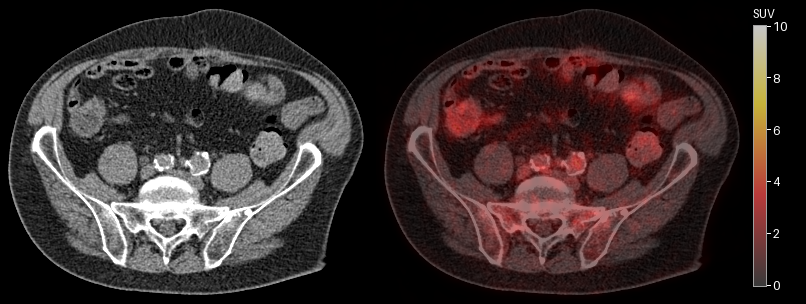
FDG PET/CT, axial slice; CT on the left, PET fused with CT on the right.
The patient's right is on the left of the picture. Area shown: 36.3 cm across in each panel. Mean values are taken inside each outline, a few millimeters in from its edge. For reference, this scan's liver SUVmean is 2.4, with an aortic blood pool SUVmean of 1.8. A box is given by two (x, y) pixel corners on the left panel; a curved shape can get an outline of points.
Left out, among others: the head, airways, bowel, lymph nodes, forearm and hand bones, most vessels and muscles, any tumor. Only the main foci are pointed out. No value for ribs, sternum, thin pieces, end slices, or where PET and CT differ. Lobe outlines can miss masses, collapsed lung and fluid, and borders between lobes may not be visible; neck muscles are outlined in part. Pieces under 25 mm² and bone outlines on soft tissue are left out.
The slice passes through the pelvis.
Left common iliac artery (184, 153)-(209, 174): SUVmean 3.2, above the liver. Right common iliac artery: (154, 155)-(173, 169). The left iliac vein is at (170, 170)-(203, 189). Right common iliac vein at (140, 164)-(154, 178). Left deep back muscles, (172, 244)-(199, 272), SUVmean 0.7. The right deep back muscles are at (130, 241)-(160, 271), SUVmean 0.8. Left gluteus maximus (234, 241)-(280, 263): SUVmean 0.4. Right gluteus maximus: (64, 232)-(100, 257). The left gluteus medius is at outline (311, 175) (317, 175) (316, 186) (302, 212) (270, 237) (244, 246) (241, 238) (250, 222) (267, 207) (290, 195), SUVmean 0.8. Right gluteus medius, outline (37, 159) (48, 168) (66, 194) (85, 208) (96, 222) (99, 232) (96, 240) (78, 235) (58, 214) (38, 174), SUVmean 0.7. Left psoas, (212, 155)-(249, 190), SUVmean 1.1. Left iliacus outline (292, 158) (290, 174) (279, 189) (248, 203) (230, 201) (232, 196) (255, 182) (270, 182): SUVmean 0.9. Right iliopsoas (63, 145)-(136, 198): SUVmean 1.0. The left ilium is at outline (306, 141) (316, 145) (320, 163) (302, 181) (255, 212) (240, 228) (229, 254) (217, 266) (206, 269) (203, 252) (214, 228) (230, 210) (259, 204) (279, 190) (291, 174) (300, 145), SUVmean 1.3. Right ilium outline (47, 124) (56, 127) (57, 152) (66, 177) (87, 195) (109, 205) (119, 221) (126, 241) (125, 264) (114, 263) (104, 251) (100, 227) (86, 202) (33, 150) (35, 133): SUVmean 1.2. Sacrum (110, 198)-(228, 261): SUVmean 1.9. Vertebra at (143, 176)-(189, 190).